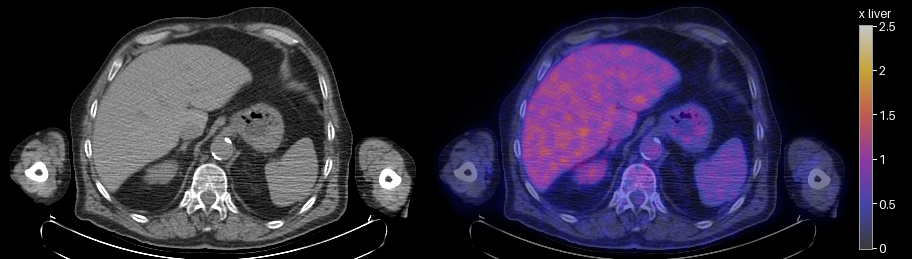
[18F]FDG PET/CT, axial view; left: CT; right: fused PET/CT.
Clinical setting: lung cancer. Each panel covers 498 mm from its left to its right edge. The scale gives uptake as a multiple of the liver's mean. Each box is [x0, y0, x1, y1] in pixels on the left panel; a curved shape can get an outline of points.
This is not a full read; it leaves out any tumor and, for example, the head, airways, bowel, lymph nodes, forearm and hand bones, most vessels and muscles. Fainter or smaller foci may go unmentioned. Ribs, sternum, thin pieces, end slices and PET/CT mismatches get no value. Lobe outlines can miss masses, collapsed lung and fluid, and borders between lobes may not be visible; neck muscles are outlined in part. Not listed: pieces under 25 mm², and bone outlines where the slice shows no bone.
The slice passes through the abdomen.
Anatomy and uptake:
- Right adrenal gland: [177, 141, 189, 150]
- Right kidney: [144, 160, 178, 183]; mean uptake 1.0 times the liver's
- Liver: [93, 44, 251, 190]; here 1.0 times the whole liver's mean
- Spleen: [264, 137, 317, 205]; mean uptake 0.7 times the liver's
- Stomach: [231, 104, 283, 151]; mean uptake 0.7 times the liver's
- Aorta: [211, 136, 234, 159]; mean uptake 0.7 times the liver's
- Inferior vena cava: [180, 124, 202, 139]; mean uptake 0.8 times the liver's
- Left deep back muscles: [213, 216, 261, 238]; mean uptake 0.3 times the liver's
- Right deep back muscles: [150, 213, 201, 235]; mean uptake 0.3 times the liver's
- Left humerus: [379, 168, 400, 188]; mean uptake 0.2 times the liver's
- Right humerus: [25, 162, 47, 181]; mean uptake 0.2 times the liver's
- Vertebra: [187, 164, 226, 219]; mean uptake 0.7 times the liver's
- Right ribs: [108, 68, 117, 79] and [90, 101, 96, 117] and [85, 140, 90, 157] and [97, 183, 109, 200] and [182, 192, 190, 204] and [132, 215, 147, 222]
- Left ribs: [319, 77, 327, 98] and [328, 123, 333, 140] and [324, 159, 331, 175] and [225, 196, 236, 212] and [300, 197, 314, 212] and [267, 221, 282, 228]